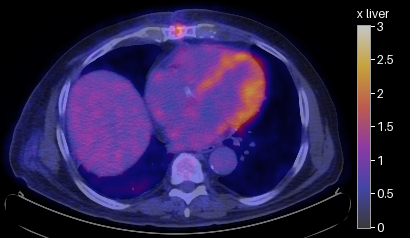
[18F]FDG PET/CT, transverse slice; fused image.
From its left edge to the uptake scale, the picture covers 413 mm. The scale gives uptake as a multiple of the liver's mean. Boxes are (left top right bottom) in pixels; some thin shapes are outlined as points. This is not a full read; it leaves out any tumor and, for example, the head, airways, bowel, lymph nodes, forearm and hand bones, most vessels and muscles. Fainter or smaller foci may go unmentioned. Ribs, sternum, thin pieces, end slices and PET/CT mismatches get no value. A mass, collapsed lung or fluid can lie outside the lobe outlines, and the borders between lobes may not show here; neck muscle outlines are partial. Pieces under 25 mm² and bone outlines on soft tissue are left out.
Level of the lung bases and upper abdomen.
| Structure | Location | Uptake |
|---|---|---|
| liver | (67 70 151 174) | here 1.0 times the whole liver's mean |
| lower lobe of the left lung | (219 114 300 195) | about 0.3 x liver |
| lower lobe of the right lung | (81 137 170 199) | about 0.7 x liver |
| middle lobe of the right lung | (82 45 160 91) | about 0.3 x liver |
| upper lobe of the left lung | (253 46 299 121) | about 0.2 x liver |
| heart muscle | outline 236,54 247,56 258,65 264,79 264,92 259,107 247,120 225,127 224,123 242,113 252,102 256,92 253,71 244,62 236,61 229,64 210,84 196,88 194,84 218,62 | about 1.6 x liver |
| left atrium | (169 105 221 146) | about 0.9 x liver |
| right atrium | (144 69 183 124) | about 0.8 x liver |
| left ventricle | (192 62 255 123) | about 1.1 x liver |
| right ventricle | (169 45 233 85) | about 0.9 x liver |
| aorta | (209 146 236 174) | about 0.8 x liver |
| left paraspinal muscles | (192 197 231 214) | about 0.5 x liver |
| right paraspinal muscles | (144 198 183 214) | about 0.5 x liver |
| sternum | (162 26 196 40) | - |
| vertebrae (parts of two levels) | (171 154 202 184) and (170 187 206 202) and (185 209 188 215) | about 0.8 x liver |
| right ribs | (83 47 107 65) and (59 83 68 121) and (57 131 68 160) and outline 77,183 83,184 101,197 129,206 115,209 103,205 86,195 | - |
| left ribs | (258 43 287 62) and (299 93 307 126) and (293 145 306 175) and (239 193 270 204) | - |